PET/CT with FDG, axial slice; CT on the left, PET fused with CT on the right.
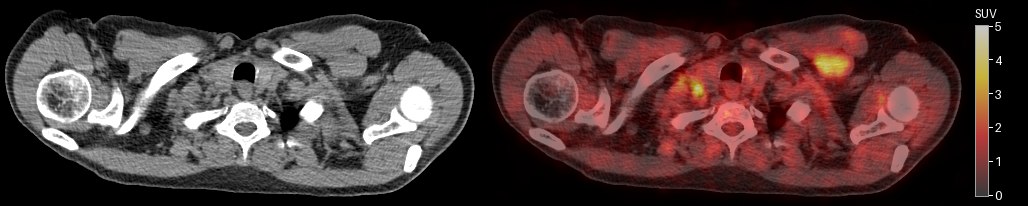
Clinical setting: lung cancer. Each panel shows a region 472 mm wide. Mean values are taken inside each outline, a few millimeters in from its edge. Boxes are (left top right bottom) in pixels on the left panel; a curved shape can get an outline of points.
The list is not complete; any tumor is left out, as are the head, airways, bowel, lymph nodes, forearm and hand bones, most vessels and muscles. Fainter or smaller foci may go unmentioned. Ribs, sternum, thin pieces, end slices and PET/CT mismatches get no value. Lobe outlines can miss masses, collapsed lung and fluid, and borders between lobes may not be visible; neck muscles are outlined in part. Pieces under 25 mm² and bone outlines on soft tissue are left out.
Lower neck and top of the chest.
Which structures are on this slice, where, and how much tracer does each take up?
[{"structure": "upper lobe of the left lung", "location": "(283 112 296 127)"}, {"structure": "left lobe of the thyroid", "location": "(253 62 270 86)"}, {"structure": "right lobe of the thyroid", "location": "(216 59 243 87)", "uptake": "mean SUV 1.3"}, {"structure": "left paraspinal muscles", "location": "(251 142 283 168)", "uptake": "mean SUV 1.2"}, {"structure": "right paraspinal muscles", "location": "(203 137 237 162)", "uptake": "mean SUV 1.3"}, {"structure": "left clavicle", "location": "(273 48 311 71)", "uptake": "mean SUV 1.0"}, {"structure": "right clavicle", "location": "outline 186,53 192,53 198,60 164,82 144,103 131,128 115,134 113,132 134,112 158,70 166,62", "uptake": "mean SUV 0.8"}, {"structure": "left humerus", "location": "(398 86 432 123)", "uptake": "mean SUV 0.7"}, {"structure": "right humerus", "location": "(37 69 91 122)", "uptake": "mean SUV 0.4"}, {"structure": "left scapula", "location": "(364 105 417 142) and (404 145 421 171)", "uptake": "mean SUV 0.9"}, {"structure": "right scapula", "location": "(86 91 123 131) and (43 127 76 149)", "uptake": "mean SUV 0.9"}, {"structure": "vertebra", "location": "(215 103 270 156)", "uptake": "mean SUV 1.4"}, {"structure": "right rib", "location": "(184 110 225 128)"}, {"structure": "left ribs", "location": "(300 102 322 121) and (264 108 275 116) and (287 140 296 145)"}]
There is a focus of increased uptake in the lower neck or upper chest, right of the midline, next to the right lobe of the thyroid (SUV up to 4.6 here), at (203 81 216 96). Focal uptake in the lower neck or upper chest, left of the midline, at (328 55 360 74): SUV up to 4.1 here.